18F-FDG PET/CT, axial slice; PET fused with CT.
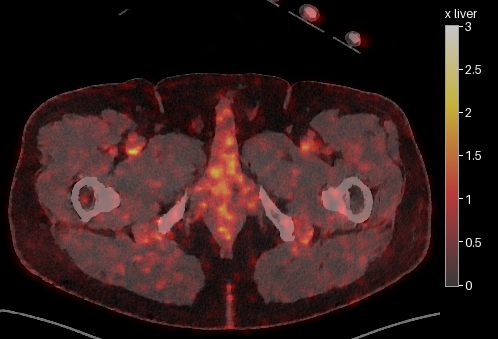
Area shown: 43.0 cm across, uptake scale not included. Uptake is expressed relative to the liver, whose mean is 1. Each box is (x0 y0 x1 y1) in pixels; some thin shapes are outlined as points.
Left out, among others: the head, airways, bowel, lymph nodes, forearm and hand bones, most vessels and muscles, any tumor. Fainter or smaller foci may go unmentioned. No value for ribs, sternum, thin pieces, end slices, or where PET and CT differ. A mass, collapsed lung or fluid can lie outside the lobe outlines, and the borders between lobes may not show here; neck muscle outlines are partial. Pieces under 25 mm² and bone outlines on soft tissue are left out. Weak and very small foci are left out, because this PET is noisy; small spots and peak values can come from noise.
Pelvis.
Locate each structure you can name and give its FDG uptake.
The left gluteus maximus is at (259 233 382 300), mean uptake 0.3 times the liver's. Right gluteus maximus, (60 230 201 301), mean uptake 0.3 times the liver's. Left inferior pubic (ischiopubic) ramus and ischium, outline 259,187 265,190 279,212 291,218 294,224 292,240 284,240 267,217 259,200, mean uptake 0.4 times the liver's. Right inferior pubic (ischiopubic) ramus and ischium: (158 200 183 234). The left femur is at (322 177 372 223), mean uptake 0.3 times the liver's. The right femur is at (71 177 119 222), mean uptake 0.3 times the liver's.